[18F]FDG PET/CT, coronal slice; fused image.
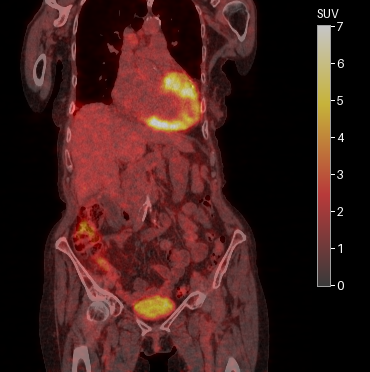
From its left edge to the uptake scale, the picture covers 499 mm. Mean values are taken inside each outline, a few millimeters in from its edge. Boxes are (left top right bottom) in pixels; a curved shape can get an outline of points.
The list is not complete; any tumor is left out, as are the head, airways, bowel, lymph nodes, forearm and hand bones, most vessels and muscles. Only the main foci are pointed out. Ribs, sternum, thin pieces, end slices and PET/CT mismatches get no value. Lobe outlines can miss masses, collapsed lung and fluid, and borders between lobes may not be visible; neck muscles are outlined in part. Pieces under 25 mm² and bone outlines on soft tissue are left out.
The plane lies in the middle of the trunk.
[{"structure": "urinary bladder", "location": "(133 298 174 318)", "uptake": "peak SUV 5.8 in this picture"}, {"structure": "gallbladder", "location": "(84 196 95 205)"}, {"structure": "liver", "location": "(71 116 190 203)", "uptake": "SUVmean 2.0"}, {"structure": "right middle lobe", "location": "(76 63 117 102)", "uptake": "SUVmean 0.5"}, {"structure": "left upper lobe", "location": "(152 0 201 77)", "uptake": "SUVmean 0.5"}, {"structure": "right upper lobe", "location": "(76 0 133 68)", "uptake": "SUVmean 0.4"}, {"structure": "pancreas", "location": "(124 153 165 191)", "uptake": "SUVmean 1.5"}, {"structure": "spleen", "location": "(191 164 203 192)", "uptake": "SUVmean 1.4"}, {"structure": "stomach", "location": "(162 143 185 199)", "uptake": "SUVmean 1.6"}, {"structure": "myocardium", "location": "(161 77 197 118) and (179 121 192 126) and (193 110 196 119)", "uptake": "SUVmean 3.6"}, {"structure": "right atrium", "location": "(112 68 147 113)", "uptake": "SUVmean 1.7"}, {"structure": "left ventricle", "location": "(172 94 196 123)", "uptake": "SUVmean 3.3"}, {"structure": "right ventricle", "location": "(136 87 178 128)", "uptake": "SUVmean 2.8"}, {"structure": "aorta", "location": "(136 59 157 85) and (143 17 158 33) and (145 194 149 203)", "uptake": "SUVmean 1.8"}, {"structure": "left common iliac artery", "location": "(152 213 158 225)"}, {"structure": "left external iliac artery", "location": "(193 271 199 275)"}, {"structure": "right iliac artery", "location": "(132 206 146 230)", "uptake": "SUVmean 1.4"}, {"structure": "right external iliac artery", "location": "(107 271 111 275)"}, {"structure": "left external iliac or femoral vein", "location": "(190 274 198 288)"}, {"structure": "right external iliac vein", "location": "(108 276 114 287)"}, {"structure": "portal and splenic vein", "location": "(149 164 153 165)"}, {"structure": "pulmonary artery", "location": "outline 157,34 163,38 164,45 170,55 168,69 166,70 177,74 176,77 165,77 164,70 156,60 136,54 136,50 148,46 151,37", "uptake": "SUVmean 1.6"}, {"structure": "left gluteus medius", "location": "(236 250 249 290)", "uptake": "SUVmean 0.9"}, {"structure": "right gluteus medius", "location": "(54 261 67 315)", "uptake": "SUVmean 0.9"}, {"structure": "left gluteus minimus", "location": "(225 252 237 295)", "uptake": "SUVmean 0.7"}, {"structure": "right gluteus minimus", "location": "(65 256 79 311)", "uptake": "SUVmean 0.9"}, {"structure": "left iliopsoas", "location": "(195 267 215 296) and (212 301 225 322)", "uptake": "SUVmean 1.3"}, {"structure": "right iliopsoas", "location": "(85 268 109 288) and (88 328 97 345)", "uptake": "SUVmean 1.5"}, {"structure": "left ilium", "location": "outline 236,228 242,231 245,238 232,248 226,269 220,278 218,286 217,288 212,288 214,273 232,240 232,235", "uptake": "SUVmean 1.3"}, {"structure": "left hip bone", "location": "outline 192,291 204,293 201,305 193,308 183,307 168,325 170,331 159,328 163,321 179,307", "uptake": "SUVmean 1.2"}, {"structure": "right ilium and acetabulum", "location": "outline 61,236 64,236 72,253 96,285 109,291 121,303 123,307 117,315 110,314 110,310 102,303 93,301 88,297 73,261 67,253 55,247 57,239", "uptake": "SUVmean 1.3"}, {"structure": "right pubic bone", "location": "(136 319 151 335)"}, {"structure": "left femur", "location": "(225 356 239 371)", "uptake": "SUVmean 0.7"}, {"structure": "right femur", "location": "(72 343 90 371) and (86 301 108 322)", "uptake": "SUVmean 0.7"}, {"structure": "left humerus", "location": "(222 0 248 42)", "uptake": "SUVmean 0.4"}, {"structure": "right humerus", "location": "(33 53 45 85)", "uptake": "SUVmean 0.4"}, {"structure": "left scapula", "location": "(211 0 219 6)"}, {"structure": "right scapula", "location": "(45 0 70 26)", "uptake": "SUVmean 1.3"}, {"structure": "right ribs", "location": "(80 0 84 4) and (73 14 76 33) and (71 42 75 58) and (72 74 76 86) and (69 101 73 112) and (66 127 69 140) and (65 149 71 168)"}, {"structure": "left ribs", "location": "(195 5 201 12) and (200 24 203 36) and (202 46 205 60) and (200 73 204 81) and (200 97 204 111) and (202 119 207 137)"}]
Further areas of uptake in the abdomen or pelvis: (82 223 85 228); peak SUV 4.2 in this picture.